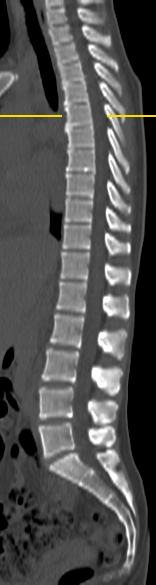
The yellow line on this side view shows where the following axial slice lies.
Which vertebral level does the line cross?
The line crosses the T6 vertebral body.
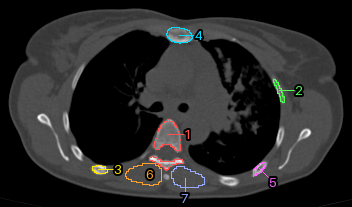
Axial CT, bone window.
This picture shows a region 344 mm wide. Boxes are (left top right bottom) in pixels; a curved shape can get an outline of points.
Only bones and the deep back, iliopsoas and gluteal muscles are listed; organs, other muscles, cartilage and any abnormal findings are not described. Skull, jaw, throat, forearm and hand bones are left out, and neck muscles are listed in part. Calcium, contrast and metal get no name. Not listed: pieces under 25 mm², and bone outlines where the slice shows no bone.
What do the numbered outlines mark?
1: T6 vertebra
2: left 3rd rib
3: right 6th rib
4: sternum
5: left 5th rib
6: right deep back muscles
7: left deep back muscles
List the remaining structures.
Part of T5: (163 174 168 180)
Left 4th rib: (276 128 282 147)
Left 6th rib: (219 176 238 185)
Right 3rd rib: (72 65 84 88)
Right 4th rib: (63 112 68 131)
Right 5th rib: (71 145 82 159)
Left scapula: (279 128 310 168)
Right scapula: (37 113 68 160)